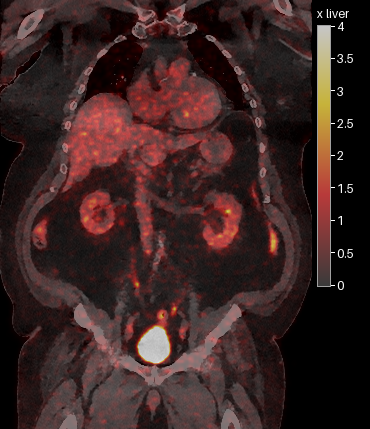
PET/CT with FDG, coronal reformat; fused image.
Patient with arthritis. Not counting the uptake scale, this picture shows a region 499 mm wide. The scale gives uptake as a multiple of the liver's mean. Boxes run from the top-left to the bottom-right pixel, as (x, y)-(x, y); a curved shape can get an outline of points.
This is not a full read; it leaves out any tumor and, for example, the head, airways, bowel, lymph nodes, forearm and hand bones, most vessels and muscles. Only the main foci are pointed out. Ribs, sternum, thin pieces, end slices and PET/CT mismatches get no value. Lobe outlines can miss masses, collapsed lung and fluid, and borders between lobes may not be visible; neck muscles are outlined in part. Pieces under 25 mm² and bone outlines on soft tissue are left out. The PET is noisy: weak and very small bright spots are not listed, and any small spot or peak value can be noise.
The plane lies in the middle of the trunk.
| Structure | Location | Uptake |
|---|---|---|
| left adrenal gland | (193, 180)-(200, 189) | - |
| urinary bladder | (138, 326)-(169, 363) | peak above 4 times the liver's mean, the top of the scale |
| gallbladder | (75, 160)-(92, 179) | mean uptake 1.1 times the liver's |
| left kidney | (203, 191)-(242, 248) | mean uptake 1.2 times the liver's |
| right kidney | (79, 190)-(113, 233) | mean uptake 1.2 times the liver's |
| liver | outline (99, 93) (115, 94) (125, 100) (130, 110) (133, 124) (145, 124) (175, 140) (178, 140) (180, 135) (195, 133) (196, 131) (204, 131) (205, 134) (196, 142) (185, 147) (163, 148) (165, 157) (156, 164) (149, 164) (141, 157) (145, 150) (142, 144) (135, 145) (134, 148) (122, 148) (116, 159) (109, 164) (97, 164) (93, 158) (81, 160) (78, 164) (78, 172) (71, 180) (69, 187) (66, 188) (71, 153) (69, 141) (73, 120) (80, 105) (94, 94) | mean uptake on this slice 1.0 times the whole liver's mean |
| left lower lobe | (236, 105)-(242, 108) | - |
| right middle lobe | (85, 68)-(131, 98) | mean uptake 0.2 times the liver's |
| left upper lobe | (188, 36)-(242, 104) | mean uptake 0.2 times the liver's |
| right upper lobe | (93, 39)-(141, 69) | mean uptake 0.2 times the liver's |
| pancreas | (196, 160)-(221, 175) | mean uptake 0.6 times the liver's |
| stomach | (199, 130)-(231, 163) | mean uptake 0.5 times the liver's |
| myocardium | outline (191, 75) (204, 76) (213, 81) (221, 95) (222, 107) (218, 117) (212, 123) (203, 127) (183, 128) (173, 122) (171, 117) (169, 91) (177, 81) | mean uptake 0.5 times the liver's |
| right atrium | (127, 71)-(164, 122) | mean uptake 0.8 times the liver's |
| left ventricle | (177, 83)-(215, 122) | mean uptake 0.9 times the liver's |
| right ventricle | (158, 89)-(168, 110) | - |
| aorta | (154, 56)-(165, 77) and (158, 240)-(163, 253) | - |
| left iliac artery | (183, 319)-(187, 328) | - |
| right iliac artery | (126, 316)-(133, 324) | - |
| right common iliac artery | (153, 255)-(158, 268) | - |
| left iliac vein | (179, 325)-(185, 339) | - |
| right iliac vein | (124, 325)-(132, 342) | - |
| inferior vena cava | (135, 186)-(151, 253) | mean uptake 0.9 times the liver's |
| portal and splenic vein | (132, 159)-(148, 173) and (127, 148)-(132, 155) and (191, 169)-(197, 175) | mean uptake 0.8 times the liver's |
| junction of the right ventricular outflow tract and the main pulmonary artery | (169, 59)-(187, 83) | mean uptake 0.8 times the liver's |
| left gluteus minimus | outline (232, 323) (235, 323) (236, 325) (235, 328) (231, 331) (231, 335) (229, 336) (228, 349) (224, 347) (222, 340) (224, 336) (229, 332) (230, 325) | - |
| left iliopsoas | (188, 303)-(229, 347) and (209, 363)-(225, 399) | mean uptake 0.2 times the liver's |
| right iliopsoas | (88, 306)-(119, 350) and (82, 364)-(97, 390) | mean uptake 0.3 times the liver's |
| left acetabulum and pubic bone | outline (194, 351) (201, 355) (198, 367) (175, 370) (168, 374) (162, 382) (158, 384) (155, 382) (155, 368) (163, 368) (174, 363) (183, 353) (188, 354) | mean uptake 0.4 times the liver's |
| left ilium | outline (233, 304) (237, 304) (240, 314) (232, 321) (229, 328) (216, 339) (214, 344) (206, 350) (205, 344) (208, 334) (221, 322) | mean uptake 0.4 times the liver's |
| right pubic bone | (118, 355)-(153, 383) | mean uptake 0.5 times the liver's |
| right ilium | outline (79, 303) (90, 324) (98, 326) (101, 331) (103, 336) (102, 343) (95, 339) (92, 329) (80, 325) (74, 318) (74, 310) | mean uptake 0.3 times the liver's |
| left clavicle | (168, 4)-(184, 22) | mean uptake 0.6 times the liver's |
| right clavicle | (135, 8)-(153, 22) | mean uptake 0.5 times the liver's |
| left femur | (222, 408)-(239, 428) and (202, 358)-(211, 370) | mean uptake 0.2 times the liver's |
| right femur | (58, 413)-(76, 428) | mean uptake 0.2 times the liver's |
| left humerus | (273, 0)-(291, 14) | mean uptake 0.4 times the liver's |
| right humerus | (18, 8)-(43, 38) | mean uptake 0.3 times the liver's |
| right ribs | (115, 35)-(126, 42) and (96, 49)-(106, 58) and (84, 66)-(92, 74) and (77, 85)-(84, 93) and (70, 103)-(76, 109) and (65, 121)-(69, 129) and (63, 144)-(67, 152) and (60, 164)-(67, 173) | - |
| left ribs | (190, 24)-(196, 32) and (205, 35)-(213, 40) and (221, 51)-(229, 58) and (233, 66)-(241, 74) and (242, 85)-(248, 92) and (249, 100)-(255, 107) and (255, 119)-(260, 127) and (260, 144)-(263, 152) and (260, 169)-(264, 177) and (264, 196)-(269, 202) | - |
Increased uptake in or close to the left kidney lies at (218, 235)-(220, 237) and (225, 210)-(229, 213); highest among them: peak uptake 3.2 times the liver's mean. Increased uptake in or close to the right kidney lies at (84, 218)-(87, 220); peak uptake 2.3 times the liver's mean.
There is also increased uptake at (271, 234)-(274, 250) (peak uptake 2.7 times the liver's mean), outside the named organs.